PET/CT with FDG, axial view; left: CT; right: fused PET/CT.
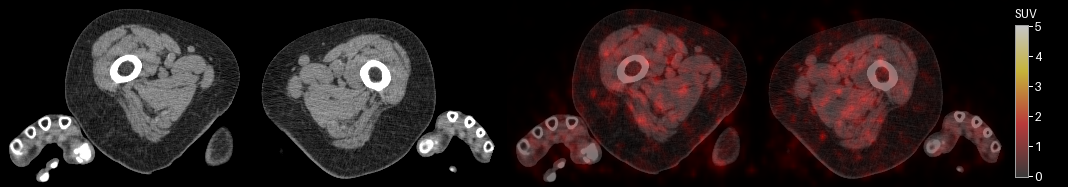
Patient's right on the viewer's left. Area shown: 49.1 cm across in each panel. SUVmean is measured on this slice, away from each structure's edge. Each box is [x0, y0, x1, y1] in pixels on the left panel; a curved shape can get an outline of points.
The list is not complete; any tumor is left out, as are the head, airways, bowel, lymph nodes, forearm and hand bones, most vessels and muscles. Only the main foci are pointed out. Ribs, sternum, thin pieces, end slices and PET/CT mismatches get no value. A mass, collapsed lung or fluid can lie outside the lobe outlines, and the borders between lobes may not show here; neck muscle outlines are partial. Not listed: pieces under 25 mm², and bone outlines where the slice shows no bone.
Level of the upper thighs, below the pelvic bones.
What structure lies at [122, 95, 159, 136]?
Right gluteus maximus.
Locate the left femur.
At [360, 60, 390, 90].
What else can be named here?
Right femur: [110, 54, 141, 82]
Left gluteus maximus: [365, 120, 369, 128]